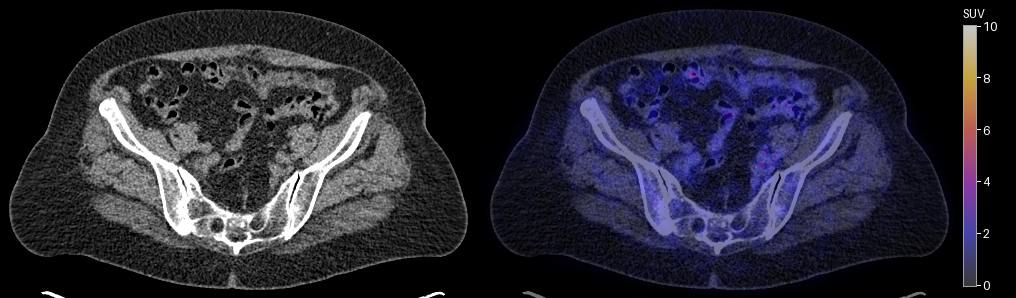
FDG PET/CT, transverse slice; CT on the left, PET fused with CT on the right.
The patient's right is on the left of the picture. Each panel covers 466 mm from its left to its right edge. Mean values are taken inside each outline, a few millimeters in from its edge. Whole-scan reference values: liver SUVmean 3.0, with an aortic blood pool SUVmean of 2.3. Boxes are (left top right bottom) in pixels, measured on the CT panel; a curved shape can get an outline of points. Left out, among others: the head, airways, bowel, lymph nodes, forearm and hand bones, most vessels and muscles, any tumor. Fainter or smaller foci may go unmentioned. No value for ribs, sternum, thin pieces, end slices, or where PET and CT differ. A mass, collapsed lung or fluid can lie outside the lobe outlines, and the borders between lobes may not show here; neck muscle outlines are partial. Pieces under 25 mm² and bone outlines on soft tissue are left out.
Pelvis.
[{"structure": "left iliac vein", "location": "(277 152 290 163)"}, {"structure": "right iliac vein", "location": "(200 142 210 152)"}, {"structure": "right deep back muscles", "location": "(203 238 228 251)"}, {"structure": "left gluteus maximus", "location": "(292 196 392 248)", "uptake": "SUVmean about 0.6"}, {"structure": "right gluteus maximus", "location": "(91 193 173 241)", "uptake": "SUVmean about 0.5"}, {"structure": "left gluteus medius", "location": "(319 129 405 206)", "uptake": "SUVmean about 0.9"}, {"structure": "right gluteus medius", "location": "(82 129 158 203)", "uptake": "SUVmean about 0.9"}, {"structure": "left gluteus minimus", "location": "outline 369,119 379,119 382,124 372,146 362,157 336,171 336,165 356,149", "uptake": "SUVmean about 0.9"}, {"structure": "right gluteus minimus", "location": "outline 100,119 110,127 111,132 125,148 138,158 117,151 109,143 105,133 100,128"}, {"structure": "left iliopsoas", "location": "(289 104 362 164)", "uptake": "SUVmean about 0.9"}, {"structure": "right iliopsoas", "location": "(126 115 195 160)", "uptake": "SUVmean about 1.0"}, {"structure": "left ilium", "location": "outline 365,112 370,115 355,149 325,173 310,214 286,238 296,176 332,152", "uptake": "SUVmean about 1.4"}, {"structure": "right ilium", "location": "outline 111,98 134,137 146,149 173,162 181,170 179,177 185,190 187,234 179,234 165,217 159,179 151,162 126,148 114,134 108,119 100,114 100,104", "uptake": "SUVmean about 1.4"}, {"structure": "sacrum", "location": "outline 183,172 195,179 201,194 219,209 240,216 255,213 248,222 252,230 263,228 265,205 293,176 295,183 287,205 287,235 285,238 283,235 271,240 252,241 234,254 232,247 224,241 188,231 185,217 188,192", "uptake": "SUVmean about 1.2"}]